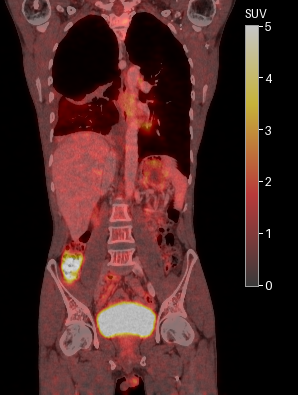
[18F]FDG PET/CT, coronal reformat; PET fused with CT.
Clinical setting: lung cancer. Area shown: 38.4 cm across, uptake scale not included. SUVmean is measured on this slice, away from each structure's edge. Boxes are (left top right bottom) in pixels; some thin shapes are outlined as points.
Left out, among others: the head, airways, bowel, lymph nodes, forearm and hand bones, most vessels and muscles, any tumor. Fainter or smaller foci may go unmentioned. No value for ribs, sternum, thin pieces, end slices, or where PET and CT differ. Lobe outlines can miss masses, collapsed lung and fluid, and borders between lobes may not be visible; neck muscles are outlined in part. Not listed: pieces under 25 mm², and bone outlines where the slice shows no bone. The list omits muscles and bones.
The plane lies in the middle of the trunk.
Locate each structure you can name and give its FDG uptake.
Outlined structures:
- Left adrenal: (139 176 145 185)
- Bladder: (114 329 138 341); peak above the display maximum of SUV 5
- Liver: (52 133 108 237); mean SUV 1.3
- Lower lobe of the left lung: (138 106 188 175); mean SUV 0.5
- Lower lobe of the right lung: (54 79 119 136) and (80 60 110 86) and (59 86 69 96); mean SUV 0.9
- Middle lobe of the right lung: (74 82 100 101) and (101 127 114 135); mean SUV 0.7
- Upper lobe of the left lung: (125 13 189 134); mean SUV 0.2
- Upper lobe of the right lung: (52 15 119 90); mean SUV 0.1
- Spleen: (165 159 185 208); mean SUV 1.6
- Stomach with its contents: (141 155 170 186); mean SUV 1.8
- Aorta: (124 67 138 197); mean SUV 1.3
- Left iliac artery: (147 282 149 288)
- Left iliac vein: (132 257 142 274) and (148 284 154 296)
- Right iliac vein: outline 105,261 107,264 107,270 100,281 100,291 98,292 98,298 96,300 94,298 94,287 99,281 101,266
- IVC: (101 152 115 188); mean SUV 1.1
- Pulmonary artery: (141 82 149 92)
On PET there is increased uptake at (98 307 154 335), in or next to the bladder (peak above the display maximum of SUV 5).
Further areas of uptake in the abdomen or pelvis: (62 257 80 279) and (97 303 150 320); highest among them: peak above the display maximum of SUV 5.